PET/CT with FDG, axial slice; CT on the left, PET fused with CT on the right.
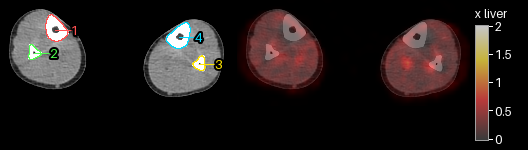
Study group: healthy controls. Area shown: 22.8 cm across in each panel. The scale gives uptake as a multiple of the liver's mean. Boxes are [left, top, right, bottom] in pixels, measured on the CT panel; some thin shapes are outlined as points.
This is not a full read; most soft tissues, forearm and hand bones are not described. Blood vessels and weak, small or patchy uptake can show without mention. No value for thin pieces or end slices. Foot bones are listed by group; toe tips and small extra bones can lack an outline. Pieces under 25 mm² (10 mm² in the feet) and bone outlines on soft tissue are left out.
The slice passes through the lower legs.
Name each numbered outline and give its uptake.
1: right tibia, mean uptake 0.2 times the liver's
2: right fibula
3: left fibula
4: left tibia, mean uptake 0.2 times the liver's